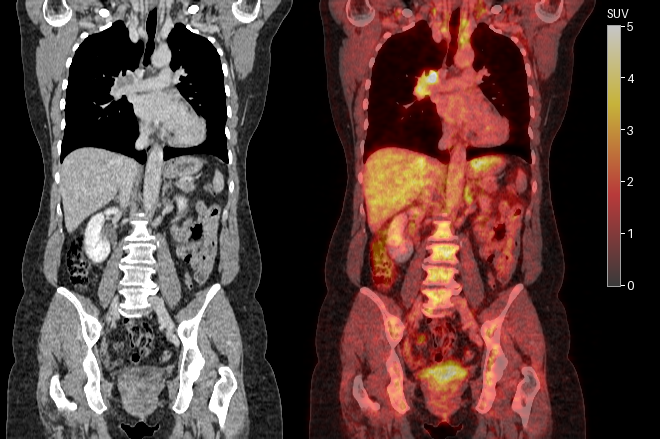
PET/CT with FDG, coronal view; left: CT; right: fused PET/CT.
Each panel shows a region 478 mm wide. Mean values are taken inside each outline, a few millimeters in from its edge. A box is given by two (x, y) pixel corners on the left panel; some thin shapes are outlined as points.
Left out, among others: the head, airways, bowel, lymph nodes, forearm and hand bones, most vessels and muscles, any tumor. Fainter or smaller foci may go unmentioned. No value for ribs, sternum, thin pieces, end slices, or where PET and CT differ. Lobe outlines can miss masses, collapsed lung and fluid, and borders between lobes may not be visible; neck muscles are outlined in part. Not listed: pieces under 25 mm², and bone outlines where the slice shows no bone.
The plane lies in the middle of the trunk.
Outlined structures:
- Left adrenal gland: (162, 180)-(170, 202)
- Right adrenal gland: (113, 195)-(119, 202)
- Urinary bladder: (138, 368)-(160, 378); peak SUV 4.7 in this picture
- Left kidney: (175, 197)-(186, 211)
- Right kidney: (84, 206)-(117, 262)
- Liver: (60, 146)-(125, 232); SUVmean 2.9
- Left lower lobe: outline (211, 120) (221, 120) (224, 124) (228, 160) (206, 151) (181, 153) (180, 155) (164, 158) (164, 148) (166, 146) (168, 148) (190, 148) (204, 143) (208, 132) (207, 122); SUVmean 0.3
- Right lower lobe: (60, 90)-(145, 162); SUVmean 0.5
- Right middle lobe: (100, 90)-(111, 98) and (117, 99)-(124, 102)
- Left upper lobe: (168, 24)-(226, 123); SUVmean 0.5
- Right upper lobe: (66, 21)-(142, 91); SUVmean 0.5
- Pancreas: (177, 180)-(194, 190); SUVmean 1.7
- Spleen: (213, 169)-(223, 190)
- Stomach: (164, 156)-(202, 177); SUVmean 2.8; within 1 cm of its outline or inside it: peak SUV 4.5 in this picture
- Left thyroid lobe: (159, 0)-(163, 8)
- Right thyroid lobe: (145, 0)-(147, 10)
- Myocardium: outline (182, 107) (191, 109) (204, 120) (207, 132) (203, 142) (195, 145) (176, 145) (168, 142) (170, 131) (178, 139) (192, 139) (196, 136) (198, 126) (191, 117) (182, 112); SUVmean 1.4
- Left atrium: (135, 92)-(180, 128); SUVmean 1.9
- Left ventricle: (170, 111)-(197, 138); SUVmean 1.8
- Aorta: (143, 144)-(163, 211) and (151, 51)-(170, 67); SUVmean 2.2
- Left iliac vein: (149, 296)-(172, 329); SUVmean 1.8
- Right iliac vein: (107, 296)-(117, 320)
- Inferior vena cava: (119, 158)-(136, 207) and (135, 126)-(150, 149); SUVmean 2.5
- Portal and splenic vein: (178, 178)-(190, 181)
- Pulmonary artery: (121, 69)-(171, 93); SUVmean 1.9
- Right gluteus maximus: (41, 364)-(49, 380) and (41, 349)-(45, 359)
- Left gluteus medius: (203, 291)-(239, 365); SUVmean 1.2
- Right gluteus medius: (41, 293)-(76, 361); SUVmean 1.1
- Left gluteus minimus: (200, 334)-(216, 365); SUVmean 1.2
- Left psoas: (157, 238)-(179, 303); SUVmean 1.1
- Left iliacus: (179, 291)-(203, 318); SUVmean 1.1
- Right psoas: (97, 244)-(122, 303); SUVmean 1.1
- Right iliacus: (76, 295)-(97, 314); SUVmean 1.2
- Left ilium, acetabulum and ischium: outline (215, 283) (218, 283) (219, 288) (206, 304) (195, 328) (195, 346) (202, 356) (202, 367) (191, 385) (191, 397) (185, 410) (178, 414) (172, 408) (180, 387) (180, 370) (182, 355) (184, 354) (184, 345) (179, 337) (178, 326) (182, 321) (187, 321) (195, 316) (198, 310) (201, 309) (209, 289); SUVmean 2.0
- Right ilium and ischium: outline (58, 287) (64, 287) (75, 296) (82, 309) (88, 315) (94, 317) (100, 325) (98, 337) (89, 347) (99, 371) (99, 393) (106, 407) (100, 414) (90, 408) (84, 389) (88, 379) (83, 362) (88, 354) (88, 345) (84, 339) (80, 317) (74, 304) (65, 295) (58, 292); SUVmean 2.2
- Sacrum: (121, 311)-(139, 316)
- Left clavicle: (189, 6)-(197, 12)
- Right clavicle: (99, 9)-(108, 16)
- Left femur: (209, 366)-(236, 427); SUVmean 1.1
- Right femur: (49, 377)-(75, 410); SUVmean 1.1
- Left humerus: (232, 0)-(259, 22); SUVmean 0.9
- Right humerus: (43, 0)-(70, 25); SUVmean 0.8
- Vertebrae (parts of five levels): (139, 214)-(143, 215) and (125, 221)-(153, 239) and (121, 244)-(155, 262) and (119, 265)-(155, 286) and (120, 289)-(157, 307); SUVmean 3.1
- Right ribs: (100, 23)-(110, 31) and (80, 34)-(87, 38) and (73, 45)-(77, 50) and (66, 58)-(71, 67) and (62, 81)-(66, 89) and (60, 99)-(64, 110) and (60, 120)-(64, 128) and (58, 141)-(59, 153) and (55, 173)-(58, 181) and (57, 204)-(61, 213)
- Left ribs: (186, 26)-(197, 33) and (208, 38)-(214, 42) and (217, 49)-(221, 55) and (222, 64)-(226, 76) and (225, 86)-(228, 97) and (227, 107)-(230, 117) and (225, 128)-(228, 138) and (229, 150)-(230, 162) and (229, 180)-(232, 190)
On PET there is increased uptake at (138, 366)-(152, 378), in or next to the urinary bladder (peak SUV 4.7 in this picture).
There is a focus of increased uptake in the chest, right of the midline, next to the right upper lobe and the pulmonary artery (peak above SUV 5, the top of the scale), at (121, 71)-(133, 83). There is a focus of increased uptake in the chest, right of the midline, next to the pulmonary artery (peak SUV 4.6 in this picture), at (114, 83)-(120, 91).
There is also increased uptake at (127, 371)-(130, 372) (peak SUV 4.4 in this picture).